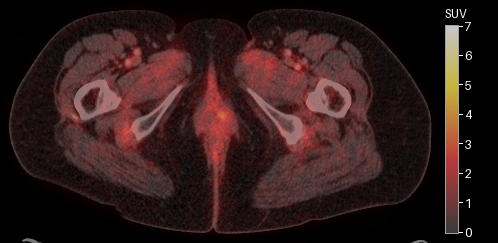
[18F]FDG PET/CT, axial view; PET fused with CT.
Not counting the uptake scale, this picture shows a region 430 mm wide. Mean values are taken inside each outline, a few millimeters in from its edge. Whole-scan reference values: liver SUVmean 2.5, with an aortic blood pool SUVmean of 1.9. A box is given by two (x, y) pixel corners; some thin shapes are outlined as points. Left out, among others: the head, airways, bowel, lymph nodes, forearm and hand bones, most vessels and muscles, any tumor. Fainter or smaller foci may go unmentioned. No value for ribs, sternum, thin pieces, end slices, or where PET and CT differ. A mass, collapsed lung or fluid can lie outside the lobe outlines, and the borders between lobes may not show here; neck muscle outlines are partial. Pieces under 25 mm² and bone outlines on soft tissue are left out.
Pelvic level.
Left gluteus maximus, (257, 126)-(375, 206), SUVmean 0.6. The right gluteus maximus is at (62, 127)-(170, 194), SUVmean 0.6. Left inferior pubic (ischiopubic) ramus and ischium, outline (248, 89) (275, 110) (296, 116) (302, 124) (301, 137) (288, 143), SUVmean 0.8. Right inferior pubic (ischiopubic) ramus and ischium outline (179, 86) (181, 88) (158, 122) (150, 132) (137, 139) (131, 131) (132, 123) (156, 109): SUVmean 0.6. Left femur (307, 78)-(350, 117): SUVmean 0.9. Right femur, (74, 79)-(119, 119), SUVmean 0.8.